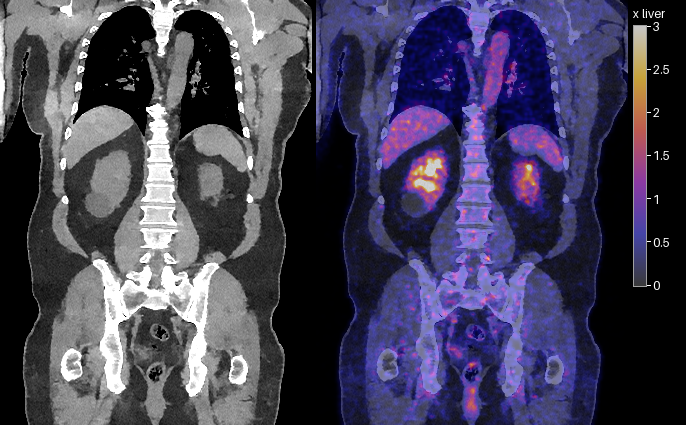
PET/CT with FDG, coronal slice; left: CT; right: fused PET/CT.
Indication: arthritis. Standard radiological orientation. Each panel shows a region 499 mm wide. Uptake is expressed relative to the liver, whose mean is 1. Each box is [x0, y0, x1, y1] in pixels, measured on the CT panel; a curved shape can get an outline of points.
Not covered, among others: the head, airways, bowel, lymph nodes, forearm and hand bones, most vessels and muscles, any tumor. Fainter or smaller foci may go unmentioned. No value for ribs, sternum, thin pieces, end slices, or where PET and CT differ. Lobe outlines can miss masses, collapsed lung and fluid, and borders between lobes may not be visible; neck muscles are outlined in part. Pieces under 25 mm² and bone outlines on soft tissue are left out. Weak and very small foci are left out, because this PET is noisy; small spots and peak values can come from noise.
The plane lies in the back part of the trunk.
| Structure | Location | Uptake |
|---|---|---|
| left kidney | [198, 162, 223, 196] | mean uptake 1.8 times the liver's |
| right kidney | [86, 150, 130, 215] | mean uptake 2.0 times the liver's |
| liver | [65, 105, 132, 168] | mean uptake on this slice 1.1 times the whole liver's mean |
| left lower lobe | [180, 64, 242, 136] and [188, 57, 195, 78] | mean uptake 0.4 times the liver's |
| right lower lobe | [74, 61, 153, 131] | mean uptake 0.4 times the liver's |
| left upper lobe | [175, 9, 234, 71] | mean uptake 0.5 times the liver's |
| right upper lobe | [84, 5, 153, 71] | mean uptake 0.4 times the liver's |
| spleen | [193, 125, 246, 170] | mean uptake 1.0 times the liver's |
| aorta | [166, 31, 193, 109] | mean uptake 1.1 times the liver's |
| left gluteus maximus | [212, 389, 249, 424] and [246, 321, 256, 360] | mean uptake 0.3 times the liver's |
| right gluteus maximus | [54, 382, 95, 424] and [53, 317, 67, 351] | mean uptake 0.3 times the liver's |
| left gluteus medius | [209, 270, 246, 354] | mean uptake 0.4 times the liver's |
| right gluteus medius | [63, 265, 100, 348] | mean uptake 0.4 times the liver's |
| right gluteus minimus | [101, 317, 103, 323] | - |
| left psoas | [173, 196, 196, 261] | mean uptake 0.4 times the liver's |
| right psoas | [116, 195, 140, 269] | mean uptake 0.3 times the liver's |
| left ilium and ischium | [185, 262, 219, 395] | mean uptake 0.6 times the liver's |
| right hip bone | [91, 259, 125, 394] | mean uptake 0.6 times the liver's |
| sacrum | [119, 279, 193, 319] | mean uptake 0.7 times the liver's |
| left femur | [229, 355, 247, 384] | mean uptake 0.2 times the liver's |
| right femur | [61, 347, 81, 379] | mean uptake 0.2 times the liver's |
| left scapula | outline 240,0 247,0 249,8 254,14 254,24 257,29 262,31 262,35 256,43 252,39 252,15 250,14 247,5 | - |
| right scapula | [60, 0, 71, 15] | - |
| vertebrae (parts of 14 levels) | [152, 0, 179, 10] and [182, 0, 189, 3] and [154, 12, 172, 24] and [154, 25, 169, 38] and [157, 39, 167, 50] and [147, 105, 162, 109] and [147, 110, 165, 124] and [147, 127, 167, 141] and [149, 144, 170, 160] and [147, 164, 172, 179] and [141, 184, 174, 200] and [140, 205, 174, 223] and [140, 227, 174, 248] and [140, 252, 150, 261] and [164, 252, 174, 263] and [163, 266, 186, 281] and [127, 267, 150, 280] | mean uptake 0.8 times the liver's |
| right ribs | [146, 7, 153, 14] and [98, 12, 111, 19] and [90, 25, 97, 31] and [82, 39, 89, 45] and [80, 51, 86, 58] and [77, 66, 83, 74] and [75, 82, 81, 90] and [71, 102, 76, 114] and [65, 127, 70, 138] and [61, 157, 64, 168] and [62, 195, 67, 203] | - |
| left ribs | [190, 0, 196, 3] and [174, 11, 181, 16] and [211, 11, 222, 20] and [224, 26, 231, 33] and [230, 40, 236, 46] and [230, 51, 238, 59] and [235, 66, 240, 74] and [235, 81, 240, 93] and [238, 101, 243, 111] and [243, 127, 248, 136] and [247, 157, 251, 169] and [247, 195, 251, 201] | - |
Increased uptake in or close to the left kidney lies at [207, 165, 218, 184]; peak over 3 x liver, where the scale ends. Increased uptake in or close to the right kidney lies at [96, 157, 126, 178] and [96, 177, 121, 191]; highest among them: peak over 3 x liver, where the scale ends.